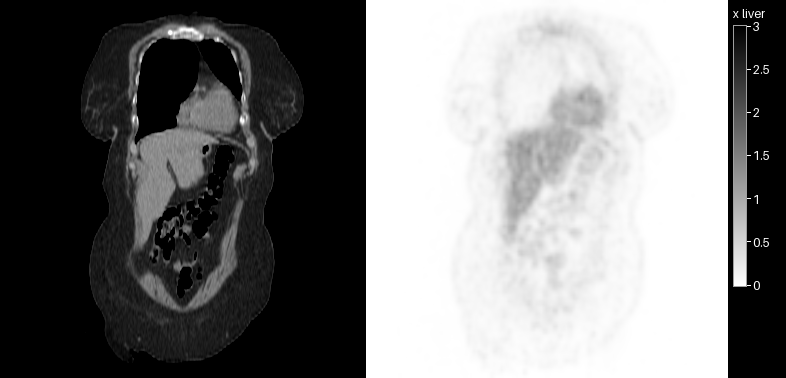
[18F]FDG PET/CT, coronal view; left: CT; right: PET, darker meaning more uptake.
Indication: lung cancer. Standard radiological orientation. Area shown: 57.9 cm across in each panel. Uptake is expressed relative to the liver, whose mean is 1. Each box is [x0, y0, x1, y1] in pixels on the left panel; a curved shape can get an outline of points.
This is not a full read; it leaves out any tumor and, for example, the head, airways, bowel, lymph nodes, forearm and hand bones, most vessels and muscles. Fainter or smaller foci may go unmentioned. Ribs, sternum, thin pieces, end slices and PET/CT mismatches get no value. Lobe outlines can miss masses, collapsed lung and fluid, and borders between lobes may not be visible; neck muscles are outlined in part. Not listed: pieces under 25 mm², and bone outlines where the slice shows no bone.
The plane lies in the front part of the trunk.
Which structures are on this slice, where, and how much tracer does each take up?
Structures:
Liver: [137, 128, 217, 240]; here 1.0 times the whole liver's mean
Right middle lobe: [137, 91, 188, 136]; mean uptake 0.1 times the liver's
Left upper lobe: [199, 41, 241, 96]; mean uptake 0.2 times the liver's
Right upper lobe: [138, 41, 198, 93]; mean uptake 0.2 times the liver's
Stomach: [199, 144, 211, 155]
Right atrium: [179, 103, 190, 118] and [193, 97, 201, 99]
Right ventricle: [190, 84, 236, 133]; mean uptake 0.9 times the liver's
Sternum: [172, 25, 202, 40]
Right ribs: [139, 53, 142, 61] and [136, 75, 138, 83] and [133, 94, 136, 102] and [133, 116, 137, 124]
Left ribs: [232, 53, 236, 61] and [239, 72, 241, 80] and [241, 94, 244, 102]